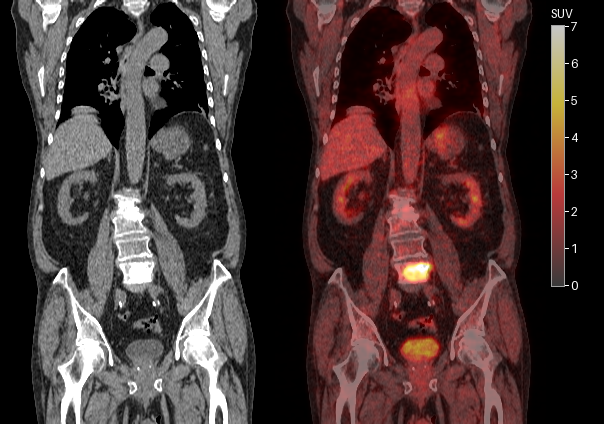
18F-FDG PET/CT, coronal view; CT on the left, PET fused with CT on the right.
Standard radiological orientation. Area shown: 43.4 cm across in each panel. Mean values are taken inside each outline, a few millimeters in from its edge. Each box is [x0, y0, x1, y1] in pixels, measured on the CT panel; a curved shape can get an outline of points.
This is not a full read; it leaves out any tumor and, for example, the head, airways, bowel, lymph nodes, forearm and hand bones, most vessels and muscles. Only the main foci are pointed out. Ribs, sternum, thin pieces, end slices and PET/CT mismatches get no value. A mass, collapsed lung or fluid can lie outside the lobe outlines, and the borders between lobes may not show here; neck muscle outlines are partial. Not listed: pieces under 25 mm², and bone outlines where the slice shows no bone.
The plane lies in the middle of the trunk.
Left adrenal gland at [154, 163, 156, 166]. The right adrenal gland is at [106, 154, 109, 162]. Urinary bladder [126, 340, 162, 357]: peak SUV 4.6 in this picture. Left kidney, [166, 174, 205, 228], SUVmean about 2.2. Right kidney, [57, 171, 95, 224], SUVmean about 2.0. The liver is at [44, 114, 111, 179], SUVmean about 2.1. The left lower lobe is at outline 178,103 191,103 207,113 198,112 197,110 182,110 181,112 173,113 149,138 149,128 157,111 164,111 170,105 177,105, SUVmean about 0.7. Right lower lobe outline 110,73 107,78 99,79 97,89 103,90 105,97 110,101 117,101 118,103 123,125 118,135 117,147 110,142 101,127 101,114 94,106 89,104 72,106 66,119 59,121 57,125 61,113 63,94 74,88 87,86 99,77: SUVmean about 0.6. Right middle lobe at [65, 83, 87, 93]. Left upper lobe, [150, 4, 207, 112], SUVmean about 0.5. Right upper lobe [65, 8, 134, 83]: SUVmean about 0.3. The stomach is at [151, 126, 189, 160], SUVmean about 1.8. The aorta is at [125, 28, 167, 183], SUVmean about 1.7. The left iliac vein is at [148, 283, 161, 294]. Right iliac vein at [114, 287, 121, 307]. The pulmonary artery is at [150, 56, 167, 70], SUVmean about 1.6. Left gluteus medius [222, 281, 243, 342]: SUVmean about 1.1. Right gluteus medius [38, 285, 62, 365]: SUVmean about 0.9. Left gluteus minimus [210, 295, 226, 346]: SUVmean about 0.9. The right gluteus minimus is at [58, 302, 75, 357], SUVmean about 0.8. Left iliopsoas, outline 154,210 160,216 177,244 183,268 185,288 189,289 193,281 199,278 207,280 205,292 200,296 197,303 186,312 182,312 179,309 175,293 159,265 157,250 152,237 154,229 151,222 151,214 and [206, 379, 210, 385], SUVmean about 1.0. Right iliopsoas, [71, 218, 113, 314], SUVmean about 1.1. Left ilium and acetabulum outline 214,259 217,259 224,266 230,277 217,287 213,296 207,317 207,339 193,337 187,340 186,344 180,347 179,355 175,359 175,341 178,337 180,326 187,313 206,294 213,277: SUVmean about 1.1. The left pubic bone is at [154, 377, 160, 391]. The right ilium and acetabulum are at outline 61,268 66,268 66,280 78,303 94,317 100,326 103,337 109,347 109,354 113,360 111,365 107,358 104,355 102,357 94,348 79,348 76,344 78,328 70,303 70,296 59,282 52,282, SUVmean about 1.2. The right pubic bone is at [128, 381, 136, 393]. Left femur [182, 336, 227, 423]: SUVmean about 0.8. Right femur, [58, 345, 103, 423], SUVmean about 0.7. Left humerus [206, 0, 235, 12]: SUVmean about 0.4. Right humerus [35, 0, 61, 8]: SUVmean about 0.3. Left scapula [209, 9, 224, 22] and [223, 75, 227, 93]: SUVmean about 1.1. The right scapula is at [42, 6, 60, 27] and [38, 68, 43, 95], SUVmean about 0.8. Vertebrae (parts of six levels) [123, 0, 145, 5] and [129, 6, 142, 14] and [117, 199, 139, 213] and [112, 214, 144, 235] and [115, 236, 151, 260] and [119, 261, 153, 282]: SUVmean about 1.5 outside the focus. Right ribs: [94, 0, 105, 7] and [76, 17, 83, 27] and [67, 38, 70, 44] and [61, 53, 65, 61] and [59, 68, 62, 76] and [58, 77, 62, 89] and [57, 94, 61, 102] and [55, 111, 58, 119] and [48, 133, 51, 143] and [40, 169, 43, 177]. The left ribs are at [171, 0, 177, 3] and [190, 15, 197, 25] and [197, 32, 202, 40] and [202, 49, 206, 59] and [203, 66, 207, 74] and [207, 83, 211, 91] and [208, 96, 212, 108] and [210, 116, 214, 127] and [215, 139, 219, 149] and [223, 173, 227, 181].
A focus of increased uptake lies in the spine, at [128, 263, 155, 280]; peak over SUV 7, where the scale ends.